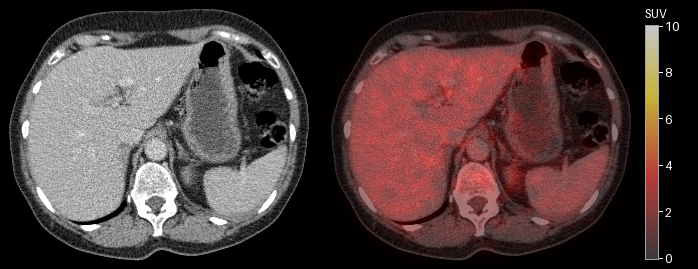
FDG PET/CT, axial view; CT on the left, PET fused with CT on the right.
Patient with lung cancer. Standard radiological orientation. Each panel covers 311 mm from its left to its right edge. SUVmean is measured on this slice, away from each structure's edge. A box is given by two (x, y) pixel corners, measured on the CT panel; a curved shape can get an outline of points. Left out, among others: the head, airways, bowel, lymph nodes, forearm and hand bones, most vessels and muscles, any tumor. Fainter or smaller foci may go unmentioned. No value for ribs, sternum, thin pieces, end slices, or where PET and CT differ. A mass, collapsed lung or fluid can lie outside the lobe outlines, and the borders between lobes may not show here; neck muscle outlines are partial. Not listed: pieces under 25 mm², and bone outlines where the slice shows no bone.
The slice passes through the abdomen.
Left adrenal gland at (177, 143)-(184, 156). Right adrenal gland at (123, 147)-(130, 162). Left kidney: (185, 171)-(188, 179). The liver is at (28, 40)-(204, 218), SUVmean 2.5. Right lower lobe: (103, 211)-(119, 219). Spleen (203, 147)-(285, 212): SUVmean 1.9, below the liver. Stomach, (180, 39)-(241, 162), SUVmean 1.3, below the liver. Aorta (145, 139)-(167, 159): SUVmean 1.8, below the liver. The inferior vena cava is at (114, 125)-(144, 144), SUVmean 2.0, below the liver. The portal and splenic vein is at (112, 79)-(131, 104). Left deep back muscles, (165, 213)-(219, 239), SUVmean 1.0. Right deep back muscles (96, 217)-(150, 244): SUVmean 1.1. Vertebrae (parts of two levels) (131, 162)-(176, 210) and outline (172, 208) (175, 208) (175, 213) (162, 222) (161, 233) (158, 235) (154, 235) (154, 225) (147, 218) (139, 215) (139, 211) (145, 211) (148, 214) (158, 216): SUVmean 2.7. Right ribs: (48, 51)-(62, 64) and (32, 82)-(41, 92) and (22, 120)-(27, 138) and (37, 188)-(53, 212) and (82, 225)-(99, 229). Left ribs: (265, 53)-(279, 67) and (285, 90)-(292, 98) and (289, 125)-(295, 141) and (259, 191)-(275, 212) and (209, 217)-(224, 224).